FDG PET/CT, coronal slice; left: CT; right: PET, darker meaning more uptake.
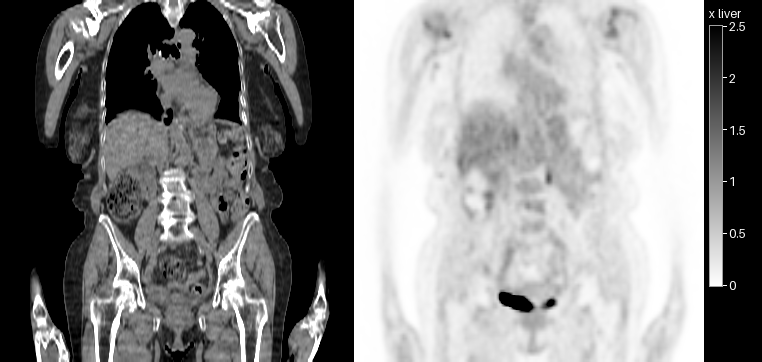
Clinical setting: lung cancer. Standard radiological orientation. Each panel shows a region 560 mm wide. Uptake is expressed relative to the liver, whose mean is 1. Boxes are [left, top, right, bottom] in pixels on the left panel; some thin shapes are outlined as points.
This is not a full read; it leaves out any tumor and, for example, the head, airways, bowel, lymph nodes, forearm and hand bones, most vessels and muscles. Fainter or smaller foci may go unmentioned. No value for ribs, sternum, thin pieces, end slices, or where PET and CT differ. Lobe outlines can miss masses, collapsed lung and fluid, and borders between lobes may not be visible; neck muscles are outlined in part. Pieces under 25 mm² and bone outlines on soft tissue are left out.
The plane lies in the middle of the trunk.
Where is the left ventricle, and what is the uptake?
At [189, 90, 210, 111]; mean uptake 0.9 times the liver's.
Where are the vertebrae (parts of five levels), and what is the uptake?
At [157, 0, 186, 15] and [167, 16, 179, 27] and [163, 181, 187, 199] and [162, 197, 192, 217] and [162, 218, 191, 236]; mean uptake 0.8 times the liver's.
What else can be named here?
Left iliopsoas: outline 194,187 197,187 203,193 204,199 214,212 217,228 216,250 221,246 231,228 239,225 240,233 236,242 233,243 230,252 224,255 220,261 216,258 214,250 199,227; mean uptake 0.3 times the liver's
Pulmonary artery: [152, 59, 173, 71] and [182, 50, 194, 58]; mean uptake 0.8 times the liver's
Left atrium: [163, 69, 199, 105]; mean uptake 0.8 times the liver's
Aorta: [170, 119, 191, 164] and [179, 28, 195, 43]; mean uptake 0.8 times the liver's
Right humerus: [55, 41, 72, 80] and [71, 22, 87, 36]; mean uptake 0.3 times the liver's
Left iliac vein: outline 189,228 197,228 203,234 206,246 211,253 210,264 206,261 205,250 201,246 198,246
Right middle lobe: [106, 66, 156, 93]; mean uptake 0.3 times the liver's
Right gluteus medius: [83, 225, 107, 302]; mean uptake 0.4 times the liver's
Right ilium and acetabulum: outline 100,215 107,215 119,246 136,265 144,300 143,308 140,305 136,305 135,308 134,303 137,302 138,296 134,292 113,286 113,281 117,274 116,253 108,231 99,221; mean uptake 0.4 times the liver's
Inferior vena cava: [152, 106, 169, 171]; mean uptake 1.1 times the liver's
Left scapula: outline 253,0 268,0 270,3 268,11 259,12 255,22 254,33 248,27 247,19 242,15 242,12 237,11 236,8 230,8 228,5 229,3 230,6 236,6 237,9 242,9 243,12 259,12 260,6 256,5; mean uptake 0.5 times the liver's
Urinary bladder: [161, 293, 197, 308]; peak above 2.5 times the liver's mean, the top of the scale
Left inferior pubic (ischiopubic) ramus: [198, 315, 205, 330]
Stomach: [188, 122, 217, 164]; mean uptake 0.9 times the liver's
Right inferior pubic (ischiopubic) ramus: [153, 318, 159, 330]
Left gluteus minimus: outline 241,253 244,253 248,274 257,287 258,295 253,295 245,283 240,267; mean uptake 0.4 times the liver's
Left gluteus medius: [246, 222, 272, 295]; mean uptake 0.3 times the liver's
Spleen: [235, 128, 243, 139]
Left femur: [223, 284, 267, 361]; mean uptake 0.2 times the liver's
Left lower lobe: [215, 84, 239, 124]; mean uptake 0.4 times the liver's
Right ribs: [119, 12, 127, 24] and [103, 59, 106, 71] and [102, 81, 104, 89] and [101, 97, 104, 105] and [102, 112, 105, 121] and [101, 134, 104, 143] and [102, 156, 104, 168]
Left humerus: [256, 12, 285, 61]; mean uptake 0.5 times the liver's
Left ribs: [223, 16, 230, 27] and [237, 44, 241, 55] and [239, 62, 242, 74] and [241, 81, 244, 93] and [241, 97, 244, 105] and [242, 112, 246, 124] and [247, 137, 250, 149] and [249, 165, 252, 177]
Left upper lobe: [179, 0, 239, 96]; mean uptake 0.3 times the liver's
Myocardium: outline 201,87 211,87 217,97 215,111 209,115 209,118 193,118 187,108 187,106 190,106 194,112 205,112 209,108 211,97
Right iliac vein: [146, 228, 159, 258]
Right upper lobe: [106, 3, 173, 74]; mean uptake 0.2 times the liver's
Right gluteus minimus: outline 109,247 114,250 116,259 115,274 108,289 105,289 101,295 95,295 108,274 110,264
Right scapula: outline 89,0 100,0 98,6 100,12 108,12 109,9 116,9 117,6 121,6 118,11 111,11 110,15 103,16 102,21 99,22 98,30 93,36 88,36 85,24 85,19 94,18 88,6 85,5; mean uptake 0.7 times the liver's
Right iliopsoas: [116, 197, 156, 264]; mean uptake 0.4 times the liver's
Liver: [105, 112, 159, 180]; mean uptake on this slice 1.0 times the whole liver's mean
Right femur: [90, 287, 134, 361]; mean uptake 0.2 times the liver's
Left ilium and acetabulum: outline 250,212 255,212 258,221 255,221 252,227 249,228 239,256 240,274 244,281 243,286 232,286 223,295 221,292 219,299 224,300 225,308 220,302 214,308 212,303 217,286 220,262 236,246 245,218; mean uptake 0.3 times the liver's
Right atrium: [160, 94, 170, 105]
Right lower lobe: [105, 84, 160, 124] and [165, 109, 171, 124]; mean uptake 0.4 times the liver's
On PET there is increased uptake at [145, 293, 178, 311] and [192, 300, 200, 305], in or next to the urinary bladder (highest among them: peak above 2.5 times the liver's mean, the top of the scale).